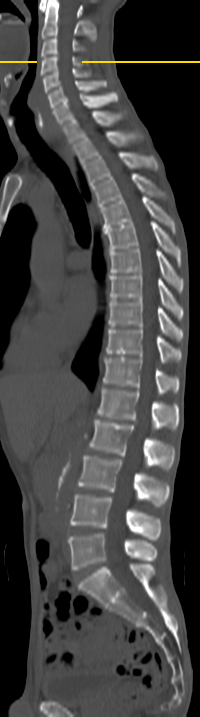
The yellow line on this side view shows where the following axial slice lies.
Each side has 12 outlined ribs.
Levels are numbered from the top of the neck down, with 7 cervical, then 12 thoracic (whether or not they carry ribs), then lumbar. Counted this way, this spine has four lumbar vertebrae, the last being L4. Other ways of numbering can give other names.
The slice is at C4.
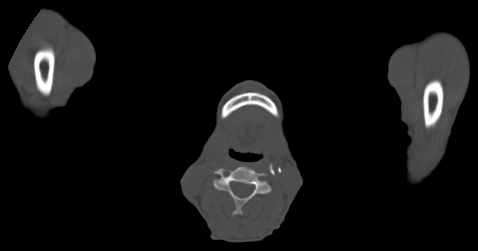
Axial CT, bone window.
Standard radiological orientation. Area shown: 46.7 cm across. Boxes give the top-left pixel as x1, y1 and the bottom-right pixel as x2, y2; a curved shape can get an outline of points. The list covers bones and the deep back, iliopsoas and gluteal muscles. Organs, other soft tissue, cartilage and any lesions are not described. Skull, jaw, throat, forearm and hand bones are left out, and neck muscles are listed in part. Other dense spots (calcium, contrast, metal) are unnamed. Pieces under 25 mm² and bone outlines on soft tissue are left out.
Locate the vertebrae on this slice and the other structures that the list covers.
Labeled structures:
C4: outline 239,167 264,173 257,178 266,182 270,190 255,193 241,205 241,213 233,213 235,199 213,182 221,178 215,172 219,168 223,168 223,175 227,178 230,171
Left humerus: x1=423 y1=78 x2=443 y2=129
Right humerus: x1=34 y1=45 x2=54 y2=96